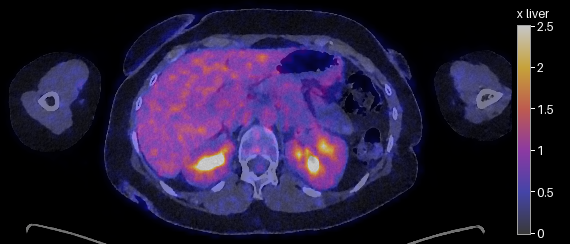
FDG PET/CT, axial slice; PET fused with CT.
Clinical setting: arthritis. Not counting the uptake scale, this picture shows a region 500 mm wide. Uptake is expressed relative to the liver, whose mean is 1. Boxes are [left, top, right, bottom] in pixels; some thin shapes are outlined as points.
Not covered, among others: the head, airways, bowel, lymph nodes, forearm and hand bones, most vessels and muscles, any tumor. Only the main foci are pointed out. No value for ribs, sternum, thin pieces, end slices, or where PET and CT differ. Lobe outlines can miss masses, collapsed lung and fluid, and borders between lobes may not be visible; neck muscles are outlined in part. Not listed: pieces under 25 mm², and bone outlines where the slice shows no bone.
The slice passes through the abdomen.
On this slice:
- Left kidney: [285, 130, 349, 187]; mean uptake 1.4 times the liver's
- Right kidney: [184, 139, 232, 184]; mean uptake 2.1 times the liver's
- Liver: [138, 47, 289, 176]; here 1.0 times the whole liver's mean
- Pancreas: [255, 74, 312, 126]; mean uptake 0.7 times the liver's
- Stomach: [264, 47, 343, 81]; mean uptake 0.4 times the liver's
- Aorta: [258, 104, 278, 124]; mean uptake 0.9 times the liver's
- Inferior vena cava: [224, 104, 249, 127]; mean uptake 0.9 times the liver's
- Left deep back muscles: [264, 179, 310, 210]; mean uptake 0.2 times the liver's
- Right deep back muscles: [203, 182, 251, 211]; mean uptake 0.3 times the liver's
- Left humerus: [476, 88, 503, 107]; mean uptake 0.1 times the liver's
- Right humerus: [38, 91, 59, 110]; mean uptake 0.2 times the liver's
- Vertebrae (parts of two levels): [239, 125, 278, 184] and [244, 173, 271, 198]; mean uptake 0.6 times the liver's
- Right ribs: [167, 54, 176, 61] and [149, 75, 156, 85] and [135, 99, 140, 110] and [132, 132, 139, 153] and [161, 182, 176, 195] and [212, 182, 224, 190]
- Left ribs: [385, 85, 390, 94] and [392, 108, 396, 119] and [388, 135, 393, 151] and [351, 176, 367, 193] and [302, 188, 319, 196]
On PET there is increased uptake at [307, 155, 318, 173] and [320, 142, 331, 151], in or next to the left kidney (brightest of these: peak above 2.5 times the liver's mean, the top of the scale). On PET there is increased uptake at [194, 152, 224, 170], in or next to the right kidney (peak above 2.5 times the liver's mean, the top of the scale).